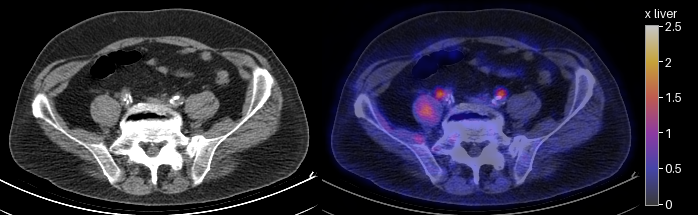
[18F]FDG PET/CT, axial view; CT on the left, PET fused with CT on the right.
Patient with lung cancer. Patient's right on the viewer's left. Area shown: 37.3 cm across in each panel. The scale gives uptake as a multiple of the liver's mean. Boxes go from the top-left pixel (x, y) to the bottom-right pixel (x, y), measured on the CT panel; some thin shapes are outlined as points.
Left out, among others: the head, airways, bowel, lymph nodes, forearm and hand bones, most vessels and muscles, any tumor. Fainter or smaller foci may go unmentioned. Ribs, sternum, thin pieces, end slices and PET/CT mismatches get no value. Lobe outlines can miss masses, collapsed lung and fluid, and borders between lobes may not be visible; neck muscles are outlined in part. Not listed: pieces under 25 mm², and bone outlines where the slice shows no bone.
Pelvis.
Left iliac artery at (168, 96) to (182, 106). The right iliac artery is at (121, 88) to (129, 101). Left iliac vein at (148, 98) to (169, 106). Right common iliac vein at (121, 102) to (128, 107). Left deep back muscles (161, 170) to (189, 192): mean uptake 0.4 times the liver's. The right deep back muscles are at (120, 166) to (150, 193), mean uptake 0.4 times the liver's. Left gluteus maximus: (213, 160) to (237, 175). Right gluteus maximus at (85, 169) to (99, 177). Left gluteus medius outline (276, 93) (280, 103) (274, 130) (257, 144) (216, 162) (215, 156) (220, 147) (251, 121): mean uptake 0.3 times the liver's. The right gluteus medius is at outline (41, 123) (47, 124) (86, 150) (94, 158) (96, 165) (56, 144) (42, 131), mean uptake 0.3 times the liver's. Left psoas, (184, 92) to (216, 121), mean uptake 0.3 times the liver's. Left iliacus: outline (249, 86) (252, 96) (246, 113) (230, 128) (215, 135) (207, 135) (207, 131) (217, 123) (226, 118) (239, 116). Right psoas (92, 96) to (118, 126): mean uptake 1.0 times the liver's. Right iliacus at (63, 124) to (99, 141). The left ilium is at outline (258, 68) (265, 70) (271, 78) (269, 96) (250, 117) (217, 145) (208, 170) (201, 181) (195, 183) (192, 167) (201, 137) (213, 139) (223, 136) (243, 119) (252, 102) (254, 72), mean uptake 0.4 times the liver's. The right ilium is at outline (39, 94) (45, 96) (54, 118) (62, 127) (88, 144) (104, 146) (119, 170) (115, 181) (110, 182) (86, 147) (34, 115) (32, 105), mean uptake 0.4 times the liver's. Sacrum, outline (128, 123) (139, 137) (148, 140) (139, 140) (136, 144) (147, 159) (156, 158) (167, 149) (179, 157) (174, 162) (158, 164) (153, 177) (150, 167) (134, 158) (135, 153) (110, 151) (109, 148) (121, 137) (123, 125) and (143, 119) to (186, 145) and (186, 136) to (200, 156), mean uptake 0.5 times the liver's.